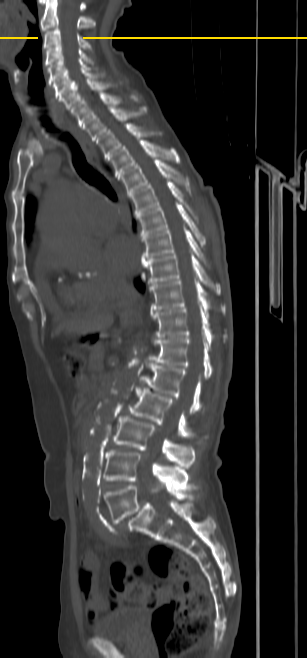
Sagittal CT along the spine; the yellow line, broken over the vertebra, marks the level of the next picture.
Level: C3.
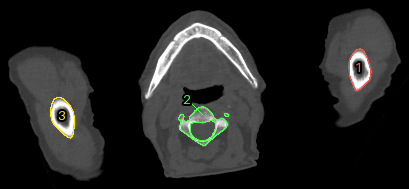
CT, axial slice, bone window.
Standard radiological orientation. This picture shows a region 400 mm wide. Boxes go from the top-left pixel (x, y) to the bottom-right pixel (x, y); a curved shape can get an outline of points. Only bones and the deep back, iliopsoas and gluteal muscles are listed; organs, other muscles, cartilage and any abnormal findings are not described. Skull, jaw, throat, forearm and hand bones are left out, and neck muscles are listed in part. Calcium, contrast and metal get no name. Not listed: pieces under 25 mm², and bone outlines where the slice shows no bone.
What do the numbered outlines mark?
1: left humerus
2: C3
3: right humerus